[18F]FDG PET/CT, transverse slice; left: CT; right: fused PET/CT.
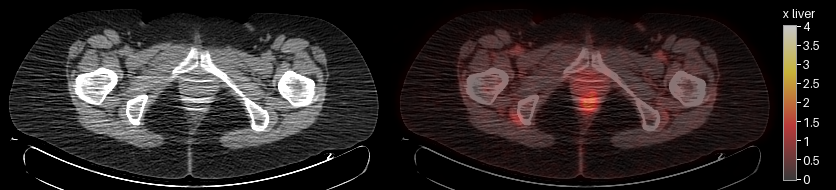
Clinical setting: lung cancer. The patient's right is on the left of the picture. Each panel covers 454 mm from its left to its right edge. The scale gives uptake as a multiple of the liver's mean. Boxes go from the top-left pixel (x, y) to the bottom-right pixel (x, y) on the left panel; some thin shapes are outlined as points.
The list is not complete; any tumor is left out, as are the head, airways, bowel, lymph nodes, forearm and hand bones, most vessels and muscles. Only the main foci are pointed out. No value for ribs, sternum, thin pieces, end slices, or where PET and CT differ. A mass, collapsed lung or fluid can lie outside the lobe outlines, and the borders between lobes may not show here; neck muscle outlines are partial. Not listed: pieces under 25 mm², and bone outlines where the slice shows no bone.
Pelvic level.
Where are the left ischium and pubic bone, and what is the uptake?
Outline (203, 51) (208, 52) (213, 63) (246, 98) (267, 112) (268, 122) (262, 130) (252, 128) (249, 112) (239, 97) (201, 66) (200, 53); mean uptake 0.3 times the liver's.
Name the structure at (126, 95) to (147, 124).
Right ischium, mean uptake 0.4 times the liver's.
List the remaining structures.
Right pubic bone: (171, 48) to (198, 77)
Left femur: (278, 71) to (315, 106); mean uptake 0.3 times the liver's
Left iliopsoas: (278, 63) to (288, 74)
Right femur: (75, 68) to (117, 103); mean uptake 0.3 times the liver's
Left gluteus maximus: (222, 110) to (315, 148); mean uptake 0.2 times the liver's
Right gluteus maximus: (76, 104) to (161, 147); mean uptake 0.3 times the liver's
Right iliopsoas: (104, 56) to (117, 68)